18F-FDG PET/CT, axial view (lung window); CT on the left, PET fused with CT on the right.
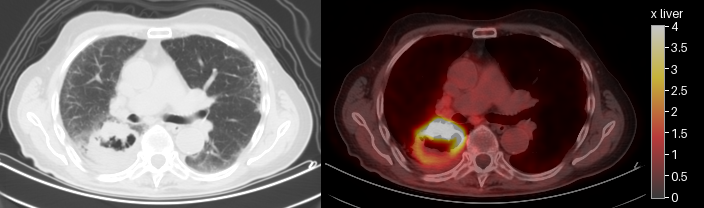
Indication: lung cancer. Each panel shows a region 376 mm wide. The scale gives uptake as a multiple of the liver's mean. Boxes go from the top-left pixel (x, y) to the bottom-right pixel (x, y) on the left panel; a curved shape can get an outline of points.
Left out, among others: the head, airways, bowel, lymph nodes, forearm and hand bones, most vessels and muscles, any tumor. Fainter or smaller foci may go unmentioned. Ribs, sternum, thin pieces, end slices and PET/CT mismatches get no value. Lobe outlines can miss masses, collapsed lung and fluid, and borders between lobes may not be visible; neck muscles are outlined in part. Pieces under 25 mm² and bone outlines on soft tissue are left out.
Thoracic level.
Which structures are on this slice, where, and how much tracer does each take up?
On this slice:
- Lower lobe of the left lung: (185, 130) to (243, 173); about 0.4 x liver
- Lower lobe of the right lung: outline (79, 137) (86, 137) (83, 149) (89, 159) (97, 167) (109, 168) (111, 172) (103, 172) (93, 168) (79, 154) (73, 143) (73, 139)
- Upper lobe of the left lung: (161, 34) to (260, 147); about 0.2 x liver
- Upper lobe of the right lung: (58, 35) to (145, 139); about 0.4 x liver
- Aorta: (176, 128) to (203, 154) and (126, 60) to (152, 87); about 0.8 x liver
- Pulmonary artery: (128, 68) to (194, 115) and (198, 123) to (208, 129); about 0.8 x liver
- Left paraspinal muscles: (161, 175) to (188, 187); about 0.5 x liver
- Right paraspinal muscles: (128, 175) to (151, 187)
- Left scapula: outline (286, 121) (289, 122) (288, 127) (272, 147) (248, 164) (248, 161) (251, 158) (260, 155) (273, 144) (280, 125)
- Right scapula: outline (29, 112) (38, 118) (47, 134) (50, 146) (55, 152) (64, 156) (66, 163) (48, 147) (46, 136) (42, 129) (28, 118) (27, 114)
- Sternum: (147, 28) to (171, 38)
- Vertebrae (parts of two levels): outline (156, 126) (169, 135) (173, 149) (170, 161) (186, 178) (168, 169) (160, 172) (147, 170) (130, 178) (145, 161) (143, 136) and (152, 173) to (162, 185)
- Right ribs: (62, 38) to (93, 70) and (52, 94) to (57, 119) and (55, 126) to (64, 143) and (68, 148) to (84, 170) and outline (138, 156) (141, 157) (141, 164) (129, 176) (119, 180) (99, 179) (102, 175) (112, 175) (126, 170) (137, 160)
- Left ribs: (217, 36) to (237, 47) and (256, 61) to (267, 80) and (262, 96) to (269, 114) and (252, 126) to (262, 148) and outline (175, 153) (188, 169) (200, 175) (212, 175) (234, 165) (236, 167) (228, 175) (218, 179) (196, 179) (188, 176) (175, 165) (173, 160)
An area of increased uptake lies in the chest, right of the midline, next to the lower lobe of the right lung and the upper lobe of the right lung, covering (85, 104) to (142, 167); peak above the display maximum of 4 x liver.